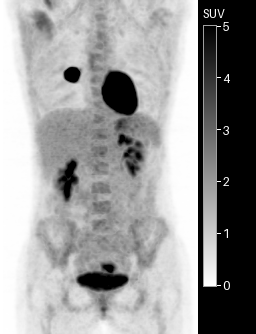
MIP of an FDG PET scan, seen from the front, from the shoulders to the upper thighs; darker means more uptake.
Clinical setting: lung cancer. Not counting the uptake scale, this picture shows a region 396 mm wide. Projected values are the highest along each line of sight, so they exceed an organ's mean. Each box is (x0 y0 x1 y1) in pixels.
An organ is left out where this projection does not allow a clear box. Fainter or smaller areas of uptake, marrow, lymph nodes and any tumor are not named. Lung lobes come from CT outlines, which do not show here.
Visible uptake, head to foot:
- Heart: (75 63 134 117); peak above the display maximum of SUV 5
- Liver: (36 107 155 184); around SUV 2.0 as projected
- Left kidney: (113 132 149 181); peak above the display maximum of SUV 5
- Right kidney: (49 157 80 207); peak above the display maximum of SUV 5
- Bladder: (74 269 129 297); peak above the display maximum of SUV 5
Focal uptake in the right lung field, in or next to the middle lobe of the right lung, at (63 66 80 84): peak above the display maximum of SUV 5. Focal uptake in the right arm or shoulder, at (43 0 51 7): SUV up to 3.4 here. A focus of increased uptake lies at the level of the chest, 12 cm right of the midline, at (34 12 51 33); SUV up to 3.3 here. Focal uptake over the right paraspinal muscles, at (88 53 95 69): SUV up to 3.0 here.
Further increased uptake at (101 263 114 273) (peak above the display maximum of SUV 5) lies outside the named organs, though on this projection it may overlap them.